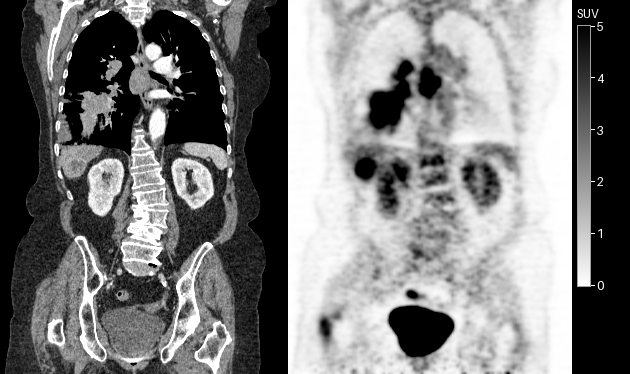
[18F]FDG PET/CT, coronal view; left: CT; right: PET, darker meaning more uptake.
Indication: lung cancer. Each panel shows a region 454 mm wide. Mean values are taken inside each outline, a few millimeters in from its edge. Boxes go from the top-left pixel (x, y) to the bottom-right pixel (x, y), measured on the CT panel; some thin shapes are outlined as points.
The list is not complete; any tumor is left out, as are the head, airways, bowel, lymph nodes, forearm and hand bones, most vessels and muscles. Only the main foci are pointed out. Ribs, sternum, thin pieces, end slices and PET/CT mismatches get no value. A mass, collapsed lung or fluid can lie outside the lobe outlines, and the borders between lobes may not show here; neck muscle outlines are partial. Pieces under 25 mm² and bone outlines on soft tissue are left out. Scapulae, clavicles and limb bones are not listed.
The plane lies in the back part of the trunk.
[{"structure": "left kidney", "location": "(171, 159) to (213, 209)", "uptake": "SUVmean 3.7, above the liver"}, {"structure": "right kidney", "location": "(87, 157) to (123, 216)", "uptake": "SUVmean 4.0, above the liver"}, {"structure": "liver", "location": "outline (81, 144) (101, 146) (103, 149) (98, 156) (94, 156) (89, 161) (81, 154) (70, 157) (65, 167) (66, 173) (72, 177) (68, 178) (59, 161) (60, 153) (69, 146)", "uptake": "SUVmean 3.0"}, {"structure": "left lower lobe", "location": "(165, 80) to (226, 148)", "uptake": "SUVmean 0.6, well below the liver"}, {"structure": "right lower lobe", "location": "outline (132, 64) (128, 73) (127, 86) (129, 93) (138, 97) (138, 107) (129, 129) (128, 153) (123, 148) (90, 142) (89, 139) (94, 133) (94, 128) (98, 125) (99, 131) (103, 131) (108, 124) (109, 129) (112, 129) (112, 114) (113, 111) (116, 111) (116, 100) (123, 95) (121, 82) (117, 77) (126, 67) and outline (102, 81) (109, 82) (102, 90) (97, 91) (87, 88) (86, 90) (75, 92) (79, 96) (74, 97) (72, 100) (80, 102) (78, 107) (81, 111) (78, 112) (78, 119) (81, 122) (81, 130) (78, 131) (78, 139) (72, 143) (66, 143) (73, 138) (74, 124) (72, 119) (66, 120) (68, 116) (63, 111) (63, 105) (70, 104) (73, 101) (64, 95) (70, 97) (74, 91)", "uptake": "SUVmean 1.1, well below the liver"}, {"structure": "left upper lobe", "location": "(143, 10) to (217, 87)", "uptake": "SUVmean 0.6, well below the liver"}, {"structure": "right upper lobe", "location": "(65, 11) to (136, 93)", "uptake": "SUVmean 0.6, well below the liver"}, {"structure": "spleen", "location": "(182, 142) to (226, 169)", "uptake": "SUVmean 2.7, similar to the liver"}, {"structure": "aorta", "location": "(149, 109) to (164, 143) and (144, 44) to (160, 59)", "uptake": "SUVmean 2.4, below the liver"}, {"structure": "pulmonary artery", "location": "(154, 57) to (170, 74)", "uptake": "SUVmean 2.4, below the liver"}, {"structure": "right gluteus maximus", "location": "(36, 280) to (51, 324)", "uptake": "SUVmean 1.1"}, {"structure": "left gluteus medius", "location": "(199, 251) to (230, 320)", "uptake": "SUVmean 1.1"}, {"structure": "right gluteus medius", "location": "(49, 242) to (81, 314)", "uptake": "SUVmean 1.2"}, {"structure": "left gluteus minimus", "location": "outline (196, 286) (204, 306) (209, 310) (209, 319) (205, 318) (199, 309) (196, 293) (194, 292)"}, {"structure": "left psoas", "location": "(166, 189) to (176, 252)", "uptake": "SUVmean 1.5"}, {"structure": "left iliacus", "location": "(179, 259) to (190, 274)"}, {"structure": "right psoas", "location": "(113, 180) to (129, 239)", "uptake": "SUVmean 1.4"}, {"structure": "right iliacus", "location": "(93, 251) to (96, 256)"}, {"structure": "left hip bone", "location": "outline (205, 242) (209, 242) (212, 246) (204, 254) (193, 278) (193, 294) (195, 295) (195, 303) (199, 315) (198, 322) (193, 327) (192, 333) (185, 337) (173, 350) (170, 358) (163, 362) (158, 350) (167, 344) (172, 336) (177, 308) (179, 307) (177, 282) (189, 270) (196, 253)", "uptake": "SUVmean 1.1"}, {"structure": "right hip bone", "location": "(74, 235) to (106, 360)", "uptake": "SUVmean 0.9"}, {"structure": "sacrum", "location": "(128, 269) to (138, 275) and (149, 272) to (152, 274)"}, {"structure": "vertebrae (parts of 9 levels)", "location": "(115, 0) to (122, 3) and (126, 0) to (146, 6) and (129, 9) to (145, 21) and (132, 135) to (148, 149) and (132, 151) to (157, 167) and (132, 168) to (164, 188) and (132, 189) to (167, 206) and (133, 208) to (167, 227) and (127, 222) to (161, 244) and (121, 242) to (161, 264)", "uptake": "SUVmean 2.6 away from the foci"}, {"structure": "right ribs", "location": "(94, 10) to (106, 16) and (82, 19) to (89, 25) and (71, 34) to (76, 41) and (67, 52) to (70, 61) and (63, 69) to (67, 77) and (59, 86) to (63, 95) and (59, 102) to (62, 111) and (55, 120) to (58, 130) and (54, 144) to (58, 154) and (57, 170) to (61, 177) and (67, 191) to (72, 199)"}, {"structure": "left ribs", "location": "(173, 11) to (186, 16) and (191, 19) to (199, 24) and (202, 33) to (209, 40) and (210, 51) to (215, 59) and (216, 69) to (221, 76) and (220, 86) to (224, 94) and (222, 103) to (226, 113) and (224, 123) to (229, 132) and (227, 144) to (230, 154) and (228, 168) to (231, 176)"}]
Increased uptake in or close to the left kidney lies at (176, 165) to (185, 179), (196, 166) to (207, 184) and (197, 189) to (200, 193); brightest of these: peak above SUV 5, the top of the scale. Increased uptake in or close to the right kidney lies at (93, 175) to (104, 194), (99, 198) to (107, 205) and (104, 163) to (118, 181); brightest of these: peak above SUV 5, the top of the scale.
Increased uptake in the right lung field, in or next to the right lower lobe covers (80, 60) to (125, 130) (peak above SUV 5, the top of the scale). There is a focus of increased uptake in the chest, near the midline, next to the right lower lobe (peak above SUV 5, the top of the scale), at (130, 65) to (152, 98). Focal uptake in the spine, at (133, 155) to (154, 165): peak above SUV 5, the top of the scale. Focal uptake in the pelvis, right of the midline, next to the right gluteus maximus, at (34, 320) to (40, 334): peak above SUV 5, the top of the scale. A focus of increased uptake lies in the spine, at (148, 175) to (153, 178); peak SUV 4.9 in this picture. Focal uptake in the spine, at (129, 251) to (131, 253): peak SUV 4.4 in this picture.
Further areas of uptake in the abdomen or pelvis: (101, 305) to (165, 356), (67, 157) to (88, 178) and (119, 290) to (128, 297); brightest of these: peak above SUV 5, the top of the scale.